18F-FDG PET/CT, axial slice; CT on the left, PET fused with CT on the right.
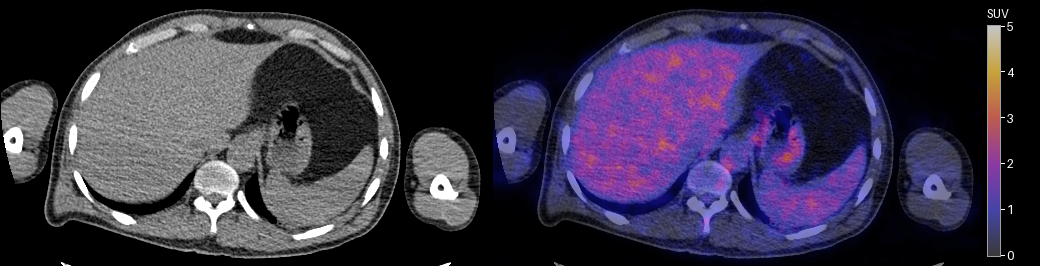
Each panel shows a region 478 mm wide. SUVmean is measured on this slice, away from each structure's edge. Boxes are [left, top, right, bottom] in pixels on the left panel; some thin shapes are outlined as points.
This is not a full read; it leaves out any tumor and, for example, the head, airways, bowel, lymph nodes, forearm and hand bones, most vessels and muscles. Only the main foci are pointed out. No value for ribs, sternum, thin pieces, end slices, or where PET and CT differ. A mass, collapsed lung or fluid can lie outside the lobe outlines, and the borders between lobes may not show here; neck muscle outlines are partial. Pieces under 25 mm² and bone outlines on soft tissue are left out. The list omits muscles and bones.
Lower chest and upper abdomen.
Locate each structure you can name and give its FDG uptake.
[{"structure": "liver", "location": "[78, 39, 280, 202]", "uptake": "SUVmean about 1.8"}, {"structure": "left lower lobe", "location": "outline 254,176 263,209 273,217 274,221 258,213 248,201 246,185"}, {"structure": "right lower lobe", "location": "outline 191,174 182,195 154,212 134,213 114,209 95,198 91,192 121,205 154,205 173,196"}, {"structure": "spleen", "location": "[263, 145, 373, 224]", "uptake": "SUVmean about 1.5"}, {"structure": "stomach", "location": "[248, 100, 311, 173]", "uptake": "SUVmean about 1.3"}, {"structure": "aorta", "location": "[226, 143, 254, 170]", "uptake": "SUVmean about 1.3"}, {"structure": "inferior vena cava", "location": "[200, 140, 208, 147]"}]